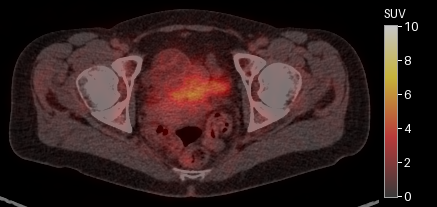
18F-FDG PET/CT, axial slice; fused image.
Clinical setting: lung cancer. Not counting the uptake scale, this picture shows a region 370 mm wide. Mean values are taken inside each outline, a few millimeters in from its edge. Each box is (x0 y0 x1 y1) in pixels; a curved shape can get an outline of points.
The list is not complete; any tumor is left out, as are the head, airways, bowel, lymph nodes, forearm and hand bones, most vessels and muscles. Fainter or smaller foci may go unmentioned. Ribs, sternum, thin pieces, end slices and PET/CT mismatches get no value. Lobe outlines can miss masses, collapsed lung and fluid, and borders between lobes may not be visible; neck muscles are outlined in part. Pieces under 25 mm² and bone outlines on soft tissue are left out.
Pelvis.
On this slice:
- Urinary bladder: (144 70 167 96); peak SUV 3.0 in this picture
- Left femoral artery: (259 37 267 45)
- Right femoral artery: (111 38 118 46)
- Left femoral vein: (248 41 258 51)
- Right femoral vein: (119 43 129 51)
- Left gluteus maximus: outline 333,110 339,110 343,115 343,126 335,139 270,157 229,176 217,173 220,164 230,155 268,135 315,120; SUVmean 0.5
- Right gluteus maximus: outline 43,117 64,118 130,144 161,161 169,169 169,176 159,179 109,157 48,143 39,131; SUVmean 0.6
- Left gluteus medius: (319 98 336 114)
- Right gluteus medius: (33 66 58 114); SUVmean 1.0
- Left gluteus minimus: (304 70 321 106)
- Right gluteus minimus: outline 57,80 62,93 78,106 82,113 77,113 54,99 51,89
- Left iliopsoas: (263 38 295 59); SUVmean 0.7
- Right iliopsoas: (82 40 113 59); SUVmean 0.7
- Left hip bone around the acetabulum: outline 234,54 255,55 264,60 264,65 253,75 252,91 257,98 258,92 267,103 284,106 287,109 284,116 248,131 250,100 234,65; SUVmean 1.1
- Right hip bone around the acetabulum: (93 55 142 133); SUVmean 1.2
- Sacrum: (171 169 210 179)
- Left femur: (258 62 302 108); SUVmean 0.5
- Right femur: (75 65 119 111); SUVmean 0.6
There is also increased uptake at (171 79 224 100) (peak SUV 5.4 in this picture).